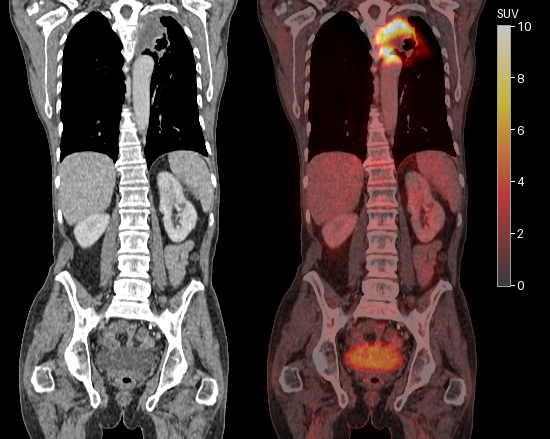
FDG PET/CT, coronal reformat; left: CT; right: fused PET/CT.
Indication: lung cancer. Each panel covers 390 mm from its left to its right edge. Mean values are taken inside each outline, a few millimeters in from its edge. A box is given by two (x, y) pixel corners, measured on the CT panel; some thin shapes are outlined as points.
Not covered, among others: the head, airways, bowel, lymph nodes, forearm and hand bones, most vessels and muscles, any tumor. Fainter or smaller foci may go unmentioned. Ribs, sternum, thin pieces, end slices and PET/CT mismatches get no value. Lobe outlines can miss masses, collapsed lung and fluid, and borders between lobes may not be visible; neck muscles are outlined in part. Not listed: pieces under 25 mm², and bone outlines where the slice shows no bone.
The plane lies in the back part of the trunk.
Bladder, (97, 349)-(149, 369), SUV up to 5.7 here. The left kidney is at (157, 171)-(196, 241), mean SUV 2.0. Right kidney (74, 212)-(109, 247): mean SUV 2.0. Liver, (60, 152)-(114, 224), mean SUV 2.0. Lower lobe of the left lung (145, 79)-(206, 168): mean SUV 0.5. Lower lobe of the right lung (60, 73)-(123, 160): mean SUV 0.5. Upper lobe of the left lung (152, 17)-(196, 104) and (154, 39)-(166, 50) and (151, 53)-(157, 57): mean SUV 0.4. The upper lobe of the right lung is at (61, 13)-(122, 110), mean SUV 0.3. Spleen, (168, 150)-(212, 211), mean SUV 1.9. Aorta, (132, 56)-(153, 132), mean SUV 1.7. Right paraspinal muscles at (107, 0)-(116, 1). The left gluteus maximus is at (188, 415)-(205, 438) and (214, 353)-(217, 367), mean SUV 0.6. Right gluteus maximus (35, 396)-(55, 429) and (30, 332)-(38, 354): mean SUV 0.6. Left gluteus medius (186, 291)-(217, 374): mean SUV 0.8. Right gluteus medius, (34, 283)-(67, 365), mean SUV 0.8. The left gluteus minimus is at (182, 336)-(196, 369). Right gluteus minimus at outline (70, 317) (72, 317) (73, 327) (67, 348) (58, 361) (51, 361) (56, 357). Left psoas muscle (150, 206)-(165, 286): mean SUV 0.8. Left iliacus muscle at (170, 291)-(182, 307). Right psoas muscle, (100, 204)-(117, 280), mean SUV 0.8. The right iliacus muscle is at (77, 283)-(91, 305). Left iliac bone, acetabulum and ischium outline (192, 280) (200, 281) (203, 288) (196, 290) (189, 298) (180, 321) (180, 348) (186, 369) (177, 384) (171, 385) (158, 396) (158, 400) (152, 410) (146, 410) (145, 403) (147, 398) (157, 391) (160, 373) (169, 346) (169, 341) (163, 331) (166, 313) (178, 309) (182, 301) (182, 295): mean SUV 1.0. Right iliac bone, acetabulum and ischium outline (63, 270) (69, 272) (75, 285) (76, 301) (84, 310) (85, 308) (90, 308) (92, 327) (88, 330) (85, 340) (90, 370) (90, 384) (98, 396) (95, 408) (90, 404) (90, 398) (84, 383) (81, 380) (77, 380) (68, 369) (68, 364) (65, 361) (65, 351) (74, 333) (75, 313) (65, 285) (61, 280) (56, 279) (57, 274): mean SUV 0.9. The sacrum is at (92, 298)-(164, 327), mean SUV 1.7. Right clavicle (59, 0)-(76, 8): mean SUV 0.7. Left femur, (196, 379)-(217, 404), mean SUV 0.4. The right femur is at (31, 366)-(53, 393), mean SUV 0.3. Right humerus: (27, 0)-(37, 14). Left scapula outline (182, 0) (207, 0) (209, 2) (209, 7) (205, 11) (205, 31) (208, 45) (209, 65) (211, 69) (212, 88) (211, 98) (209, 100) (206, 94) (210, 80) (210, 69) (207, 57) (204, 24) (192, 10) (188, 10) (182, 5): mean SUV 1.0. Right scapula outline (59, 6) (64, 6) (66, 16) (62, 22) (57, 23) (49, 32) (45, 43) (45, 89) (48, 104) (50, 105) (50, 115) (48, 117) (45, 112) (45, 38) (37, 19) (43, 13) (53, 11) and (38, 0)-(41, 3): mean SUV 0.7. The vertebrae (parts of 14 levels) are at (112, 0)-(139, 8) and outline (140, 4) (142, 7) (136, 15) (136, 23) (122, 23) (115, 27) (115, 15) (112, 14) (109, 8) (119, 9) (118, 14) (124, 21) (128, 21) (133, 12) (132, 8) and (118, 26)-(136, 40) and (122, 41)-(134, 55) and (124, 54)-(131, 61) and (120, 113)-(133, 127) and (119, 129)-(139, 145) and (115, 146)-(144, 164) and (117, 165)-(146, 183) and (118, 188)-(149, 205) and (119, 208)-(148, 228) and (119, 231)-(147, 252) and (118, 255)-(148, 277) and (113, 280)-(150, 301), mean SUV 1.4. Right ribs at (103, 11)-(110, 18) and (72, 13)-(86, 22) and (60, 36)-(65, 44) and (57, 51)-(62, 61) and (57, 66)-(61, 76) and (57, 83)-(61, 93) and (56, 99)-(60, 112) and (59, 122)-(62, 136) and (57, 146)-(59, 158) and (56, 176)-(58, 187) and (58, 208)-(61, 220). Left ribs at outline (160, 4) (162, 6) (163, 4) (168, 4) (169, 6) (175, 8) (175, 10) (170, 10) (169, 8) (152, 8) (151, 10) (147, 10) (144, 14) (141, 14) (142, 9) (146, 8) (147, 6) (159, 6) and (184, 26)-(191, 37) and (193, 49)-(198, 57) and (196, 64)-(200, 74) and (196, 77)-(200, 89) and (197, 96)-(201, 106) and (199, 116)-(203, 128) and (206, 143)-(209, 153) and (211, 174)-(215, 185) and (209, 212)-(212, 224).
Increased uptake in the chest, left of the midline, next to the upper lobe of the left lung and the aorta covers (126, 15)-(178, 65) (peak above the display maximum of SUV 10). Focal uptake in the left lung field, in or next to the upper lobe of the left lung, at (157, 56)-(162, 63): SUV up to 3.2 here.